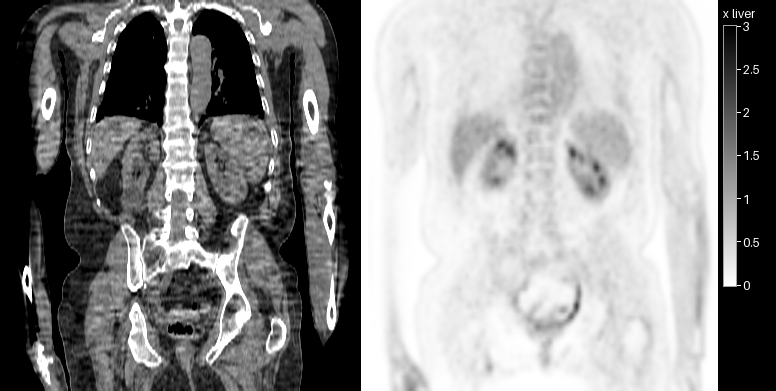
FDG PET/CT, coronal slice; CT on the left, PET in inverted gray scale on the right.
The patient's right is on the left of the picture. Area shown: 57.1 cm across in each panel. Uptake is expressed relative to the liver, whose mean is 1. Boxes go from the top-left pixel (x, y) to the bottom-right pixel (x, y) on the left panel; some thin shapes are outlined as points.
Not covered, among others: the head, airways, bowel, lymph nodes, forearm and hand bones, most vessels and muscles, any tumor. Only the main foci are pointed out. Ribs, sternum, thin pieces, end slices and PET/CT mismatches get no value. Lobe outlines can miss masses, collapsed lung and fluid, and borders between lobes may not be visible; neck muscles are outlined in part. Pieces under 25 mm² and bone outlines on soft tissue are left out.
The plane lies in the back part of the trunk.
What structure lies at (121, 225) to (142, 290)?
Right ilium, mean uptake 0.4 times the liver's.
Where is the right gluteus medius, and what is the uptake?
At (106, 231) to (126, 293); mean uptake 0.2 times the liver's.
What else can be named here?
Left scapula: outline (237, 3) (240, 3) (241, 6) (254, 6) (259, 13) (260, 21) (270, 22) (270, 30) (268, 33) (263, 33) (263, 31) (260, 30) (260, 22) (257, 12) (251, 12) (250, 8) (239, 8)
Right ribs: (133, 6) to (153, 12) and (114, 22) to (124, 33) and (162, 22) to (167, 27) and (107, 44) to (115, 52) and (103, 63) to (109, 74) and (99, 81) to (104, 93) and (91, 106) to (95, 121) and (86, 138) to (90, 152) and (90, 169) to (93, 180)
Left iliacus: (227, 241) to (232, 249)
Left humerus: (304, 88) to (318, 134) and (325, 178) to (330, 190); mean uptake 0.2 times the liver's
Left gluteus minimus: outline (241, 266) (243, 266) (246, 281) (260, 303) (261, 309) (255, 309) (252, 303) (249, 302) (246, 291) (241, 284)
Right scapula: outline (113, 9) (114, 13) (116, 12) (116, 9) (121, 9) (121, 12) (116, 12) (115, 15) (113, 15) (112, 18) (109, 18) (106, 22) (103, 40) (93, 40) (93, 34) (95, 31) (103, 30) (106, 19) (110, 13) (113, 12) and (124, 0) to (132, 8)
Right humerus: (42, 88) to (55, 118); mean uptake 0.2 times the liver's
Left kidney: (204, 144) to (246, 202); mean uptake 1.3 times the liver's
Right hip bone: (129, 303) to (160, 365); mean uptake 0.1 times the liver's
Left ribs: (196, 3) to (221, 8) and (225, 9) to (243, 21) and (188, 22) to (191, 30) and (246, 31) to (254, 43) and (253, 53) to (259, 65) and (257, 75) to (263, 87) and (262, 97) to (268, 112) and (271, 131) to (277, 146) and (269, 160) to (273, 171) and (266, 181) to (270, 190)
Vertebrae (parts of 15 levels): (174, 0) to (179, 12) and (157, 3) to (196, 18) and (168, 19) to (188, 40) and (170, 41) to (188, 55) and (168, 53) to (186, 65) and (167, 66) to (186, 80) and (167, 81) to (186, 93) and (165, 94) to (187, 108) and (165, 109) to (191, 127) and (164, 128) to (192, 143) and (163, 144) to (194, 165) and (165, 166) to (194, 187) and (165, 188) to (172, 199) and (181, 188) to (193, 199) and (157, 206) to (169, 218) and (187, 210) to (193, 221) and (147, 225) to (169, 237) and (185, 228) to (197, 237); mean uptake 0.7 times the liver's
Left upper lobe: (192, 9) to (259, 99); mean uptake 0.3 times the liver's
Right kidney: (121, 128) to (159, 196); mean uptake 1.1 times the liver's
Left lower lobe: outline (215, 53) (225, 59) (239, 93) (243, 94) (244, 97) (248, 97) (249, 100) (254, 100) (255, 103) (261, 103) (261, 112) (223, 112) (222, 115) (210, 115) (209, 112) (208, 115) (207, 109) (208, 103) (211, 102) (211, 97) (213, 94) (214, 97) (217, 97) (218, 94) (222, 93) (223, 81) (227, 80) (224, 69) (220, 68) (219, 65) (214, 71) (217, 62) and (212, 78) to (214, 90) and (216, 75) to (218, 87) and (200, 116) to (203, 124); mean uptake 0.4 times the liver's
Right upper lobe: (108, 13) to (166, 83); mean uptake 0.3 times the liver's
Right psoas: (149, 166) to (162, 209); mean uptake 0.3 times the liver's
Sacrum: (140, 238) to (216, 281); mean uptake 0.5 times the liver's
Spleen: (211, 116) to (267, 180); mean uptake 0.8 times the liver's
Right gluteus maximus: (85, 272) to (112, 390); mean uptake 0.2 times the liver's
Left gluteus medius: (242, 228) to (282, 315); mean uptake 0.3 times the liver's
Liver: (91, 116) to (140, 177); here 1.0 times the whole liver's mean
Aorta: (190, 34) to (210, 115); mean uptake 0.8 times the liver's
Left psoas: (196, 169) to (215, 224); mean uptake 0.3 times the liver's
Right deep back muscles: (155, 0) to (173, 12)
Left ilium, acetabulum and ischium: outline (238, 216) (246, 216) (248, 219) (236, 271) (242, 293) (250, 307) (250, 315) (241, 325) (238, 334) (235, 334) (224, 344) (216, 359) (209, 365) (206, 362) (206, 353) (211, 347) (216, 346) (219, 337) (220, 316) (227, 296) (221, 278) (216, 271) (217, 260) (219, 256) (229, 256) (238, 246) (238, 238) (232, 234) (231, 230); mean uptake 0.3 times the liver's
Left femur: (266, 319) to (286, 352); mean uptake 0.1 times the liver's
Right lower lobe: (97, 53) to (165, 124); mean uptake 0.3 times the liver's
Left deep back muscles: (180, 0) to (197, 8)
Increased uptake in or close to the left kidney lies at (210, 150) to (213, 155) and (233, 166) to (236, 168); highest among them: peak uptake 2.3 times the liver's mean. On PET there is increased uptake at (138, 144) to (142, 146) and (146, 150) to (150, 152), in or next to the right kidney (highest among them: peak uptake 2.2 times the liver's mean).
Further areas of uptake in the abdomen or pelvis: (215, 303) to (216, 309); peak uptake 2.2 times the liver's mean.